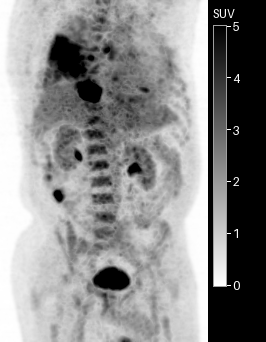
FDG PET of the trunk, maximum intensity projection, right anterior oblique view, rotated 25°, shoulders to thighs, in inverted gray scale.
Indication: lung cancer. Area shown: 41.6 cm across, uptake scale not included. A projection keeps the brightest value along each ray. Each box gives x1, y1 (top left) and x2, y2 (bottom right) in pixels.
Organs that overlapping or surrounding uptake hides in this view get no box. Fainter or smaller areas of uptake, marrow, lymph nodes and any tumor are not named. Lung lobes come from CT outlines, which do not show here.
From top to bottom:
- Liver: x1=31 y1=77 x2=152 y2=144; projected value about SUV 2.8
- Spleen: x1=115 y1=94 x2=179 y2=134; projected value about SUV 2.8
- Right kidney: x1=50 y1=121 x2=84 y2=171; peak over SUV 5, where the scale ends
- Left kidney: x1=119 y1=136 x2=157 y2=192; peak over SUV 5, where the scale ends
- Urinary bladder: x1=90 y1=266 x2=131 y2=297; peak over SUV 5, where the scale ends
Increased uptake in the chest covers x1=44 y1=34 x2=103 y2=105 (peak over SUV 5, where the scale ends). Focal uptake in the chest, near the midline, at x1=100 y1=43 x2=110 y2=54: peak over SUV 5, where the scale ends. There is a focus of increased uptake over the spine (peak over SUV 5, where the scale ends), at x1=93 y1=161 x2=109 y2=168. A focus of increased uptake lies over a left rib, at x1=139 y1=86 x2=149 y2=93; peak SUV 4.9 in this picture. There is a focus of increased uptake over the spine (peak SUV 4.9 in this picture), at x1=87 y1=115 x2=99 y2=125. A focus of increased uptake lies over the spine, at x1=86 y1=130 x2=98 y2=138; peak SUV 4.9 in this picture.
Further areas of uptake project over the abdomen or pelvis at x1=52 y1=190 x2=64 y2=203; peak over SUV 5, where the scale ends.